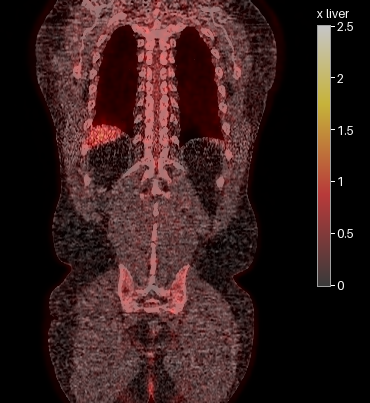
[18F]FDG PET/CT, coronal view; fused image.
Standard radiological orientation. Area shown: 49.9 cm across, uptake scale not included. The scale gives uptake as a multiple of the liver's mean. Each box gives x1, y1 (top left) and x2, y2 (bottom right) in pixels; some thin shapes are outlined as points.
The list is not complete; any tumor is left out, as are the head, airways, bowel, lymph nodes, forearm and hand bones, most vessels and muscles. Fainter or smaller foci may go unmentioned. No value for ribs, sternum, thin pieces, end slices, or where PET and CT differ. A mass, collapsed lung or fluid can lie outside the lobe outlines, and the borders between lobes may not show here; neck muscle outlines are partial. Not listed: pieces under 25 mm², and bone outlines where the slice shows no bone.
The plane lies in the back part of the trunk.
[{"structure": "liver", "location": "x1=95 y1=127 x2=118 y2=143"}, {"structure": "left lower lobe", "location": "x1=175 y1=29 x2=221 y2=144", "uptake": "mean uptake 0.3 times the liver's"}, {"structure": "right lower lobe", "location": "x1=93 y1=42 x2=136 y2=137", "uptake": "mean uptake 0.3 times the liver's"}, {"structure": "right upper lobe", "location": "x1=103 y1=28 x2=134 y2=53", "uptake": "mean uptake 0.2 times the liver's"}, {"structure": "left deep back muscles", "location": "x1=157 y1=173 x2=194 y2=286 and x1=159 y1=0 x2=176 y2=25", "uptake": "mean uptake 0.3 times the liver's"}, {"structure": "right deep back muscles", "location": "x1=112 y1=185 x2=152 y2=288 and x1=134 y1=0 x2=153 y2=28", "uptake": "mean uptake 0.3 times the liver's"}, {"structure": "left gluteus maximus", "location": "x1=164 y1=283 x2=233 y2=402", "uptake": "mean uptake 0.2 times the liver's"}, {"structure": "right gluteus maximus", "location": "x1=73 y1=273 x2=138 y2=402", "uptake": "mean uptake 0.2 times the liver's"}, {"structure": "left gluteus medius", "location": "x1=188 y1=268 x2=201 y2=283"}, {"structure": "left ilium", "location": "x1=171 y1=264 x2=188 y2=311", "uptake": "mean uptake 0.7 times the liver's"}, {"structure": "right ilium", "location": "x1=118 y1=264 x2=133 y2=302", "uptake": "mean uptake 0.6 times the liver's"}, {"structure": "sacrum", "location": "x1=125 y1=276 x2=178 y2=314", "uptake": "mean uptake 0.5 times the liver's"}, {"structure": "left scapula", "location": "outline 201,7 204,9 205,7 208,9 218,7 213,12 212,17 216,24 221,25 224,29 232,45 233,61 239,69 237,78 234,78 233,75 232,51 223,29 219,25 215,25 210,13 203,11"}, {"structure": "right scapula", "location": "outline 95,22 93,27 90,30 88,30 84,34 83,37 83,46 80,51 80,58 81,59 79,69 80,75 77,78 73,74 73,69 75,66 78,65 79,62 79,51 81,49 82,44 82,35 84,33 85,29 89,28 and outline 83,0 88,0 94,6 103,6 96,18 95,13 91,9 83,5 and x1=107 y1=1 x2=111 y2=6", "uptake": "mean uptake 0.4 times the liver's"}, {"structure": "vertebrae (parts of 16 levels)", "location": "x1=154 y1=9 x2=157 y2=15 and x1=153 y1=19 x2=160 y2=28 and x1=139 y1=25 x2=173 y2=40 and x1=145 y1=40 x2=153 y2=49 and x1=159 y1=40 x2=168 y2=49 and x1=146 y1=53 x2=150 y2=63 and x1=160 y1=53 x2=166 y2=63 and x1=147 y1=70 x2=150 y2=78 and x1=160 y1=70 x2=164 y2=78 and x1=146 y1=82 x2=152 y2=94 and x1=160 y1=82 x2=166 y2=93 and x1=160 y1=95 x2=166 y2=112 and x1=145 y1=97 x2=152 y2=113 and x1=160 y1=110 x2=166 y2=125 and x1=144 y1=111 x2=152 y2=125 and x1=160 y1=127 x2=168 y2=146 and x1=143 y1=129 x2=152 y2=146 and x1=158 y1=148 x2=169 y2=176 and x1=141 y1=149 x2=153 y2=176 and x1=141 y1=170 x2=147 y2=181 and x1=164 y1=170 x2=170 y2=182 and x1=151 y1=180 x2=164 y2=194 and x1=165 y1=192 x2=169 y2=198 and x1=140 y1=193 x2=143 y2=198 and x1=153 y1=204 x2=157 y2=214 and x1=151 y1=224 x2=155 y2=239 and x1=151 y1=243 x2=154 y2=260 and x1=150 y1=262 x2=155 y2=273", "uptake": "mean uptake 0.6 times the liver's"}, {"structure": "right ribs", "location": "x1=108 y1=13 x2=125 y2=24 and x1=132 y1=25 x2=138 y2=33 and x1=97 y1=35 x2=105 y2=44 and x1=137 y1=40 x2=143 y2=46 and x1=92 y1=53 x2=98 y2=62 and x1=137 y1=53 x2=143 y2=61 and x1=139 y1=67 x2=145 y2=77 and x1=89 y1=69 x2=95 y2=78 and x1=139 y1=84 x2=144 y2=90 and x1=89 y1=85 x2=95 y2=94 and x1=137 y1=97 x2=142 y2=105 and x1=87 y1=101 x2=93 y2=109 and x1=134 y1=114 x2=141 y2=122 and x1=84 y1=120 x2=91 y2=128 and x1=133 y1=135 x2=141 y2=143 and x1=82 y1=144 x2=86 y2=153 and x1=124 y1=161 x2=139 y2=175 and x1=84 y1=176 x2=88 y2=185"}, {"structure": "left ribs", "location": "x1=175 y1=23 x2=184 y2=31 and x1=202 y1=29 x2=213 y2=39 and x1=170 y1=40 x2=175 y2=46 and x1=212 y1=50 x2=218 y2=58 and x1=168 y1=53 x2=173 y2=62 and x1=216 y1=67 x2=221 y2=77 and x1=167 y1=67 x2=173 y2=77 and x1=168 y1=84 x2=175 y2=90 and x1=218 y1=86 x2=224 y2=96 and x1=170 y1=98 x2=177 y2=106 and x1=219 y1=103 x2=226 y2=112 and x1=170 y1=114 x2=176 y2=122 and x1=223 y1=123 x2=229 y2=132 and x1=170 y1=136 x2=178 y2=144 and x1=226 y1=151 x2=230 y2=159 and x1=172 y1=161 x2=182 y2=168 and x1=216 y1=177 x2=223 y2=187"}]